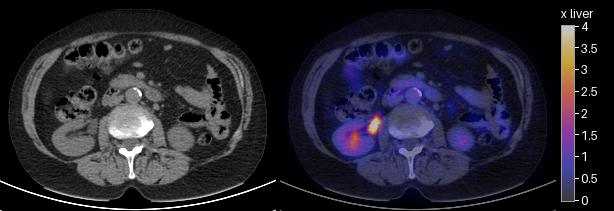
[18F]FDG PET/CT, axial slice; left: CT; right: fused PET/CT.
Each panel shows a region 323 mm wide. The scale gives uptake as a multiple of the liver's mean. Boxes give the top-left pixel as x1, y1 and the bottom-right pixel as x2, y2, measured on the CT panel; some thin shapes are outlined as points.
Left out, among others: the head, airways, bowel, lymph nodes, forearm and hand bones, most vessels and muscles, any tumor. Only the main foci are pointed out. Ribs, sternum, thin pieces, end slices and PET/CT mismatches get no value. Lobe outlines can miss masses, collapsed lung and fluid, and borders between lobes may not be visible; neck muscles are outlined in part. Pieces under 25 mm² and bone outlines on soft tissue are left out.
Abdomen.
| Structure | Location | Uptake |
|---|---|---|
| left kidney | x1=168 y1=126 x2=194 y2=150 | mean uptake 1.0 times the liver's |
| right kidney | x1=52 y1=120 x2=94 y2=155 | mean uptake 1.4 times the liver's |
| pancreas | x1=113 y1=74 x2=129 y2=83 | - |
| aorta | x1=125 y1=88 x2=141 y2=102 | mean uptake 1.0 times the liver's |
| inferior vena cava | x1=110 y1=96 x2=122 y2=104 | - |
| left deep back muscles | x1=136 y1=155 x2=184 y2=183 | mean uptake 0.3 times the liver's |
| right deep back muscles | x1=79 y1=156 x2=126 y2=183 | mean uptake 0.3 times the liver's |
| left psoas | x1=152 y1=122 x2=163 y2=145 | - |
| right psoas | x1=98 y1=121 x2=108 y2=147 | - |
| vertebra | x1=109 y1=118 x2=152 y2=138 and outline 136,147 141,148 140,151 133,156 131,168 134,176 130,178 127,157 119,152 119,150 125,149 129,152 | - |
Increased uptake in or close to the right kidney lies at x1=70 y1=131 x2=78 y2=147 and x1=87 y1=114 x2=100 y2=134; brightest of these: peak above 4 times the liver's mean, the top of the scale.